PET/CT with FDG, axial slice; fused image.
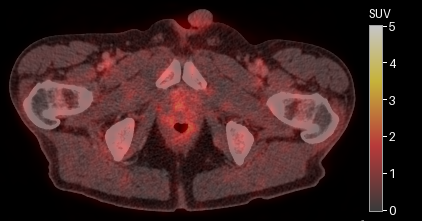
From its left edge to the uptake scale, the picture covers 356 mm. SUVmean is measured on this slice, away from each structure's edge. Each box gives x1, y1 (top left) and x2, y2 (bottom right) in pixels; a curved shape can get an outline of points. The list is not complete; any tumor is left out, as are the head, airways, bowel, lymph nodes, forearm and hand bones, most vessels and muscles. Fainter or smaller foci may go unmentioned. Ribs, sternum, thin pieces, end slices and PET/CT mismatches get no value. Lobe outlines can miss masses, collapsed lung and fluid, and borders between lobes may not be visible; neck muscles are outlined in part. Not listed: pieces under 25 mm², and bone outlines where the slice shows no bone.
Pelvic level.
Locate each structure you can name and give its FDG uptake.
Outlined structures:
- Left gluteus maximus: x1=196 y1=142 x2=312 y2=199; SUVmean 0.5
- Right gluteus maximus: x1=51 y1=133 x2=166 y2=198; SUVmean 0.5
- Left iliopsoas: x1=270 y1=70 x2=291 y2=87; SUVmean 0.7
- Right iliopsoas: x1=70 y1=65 x2=94 y2=81; SUVmean 0.6
- Left ischium: x1=225 y1=122 x2=252 y2=164; SUVmean 1.0
- Left pubic body: x1=182 y1=60 x2=206 y2=93; SUVmean 0.9
- Right ischium: x1=105 y1=119 x2=134 y2=159; SUVmean 1.0
- Right pubic bone: x1=156 y1=60 x2=180 y2=89; SUVmean 1.1
- Left femur: x1=266 y1=92 x2=337 y2=143; SUVmean 0.6
- Right femur: x1=23 y1=81 x2=93 y2=129; SUVmean 0.6